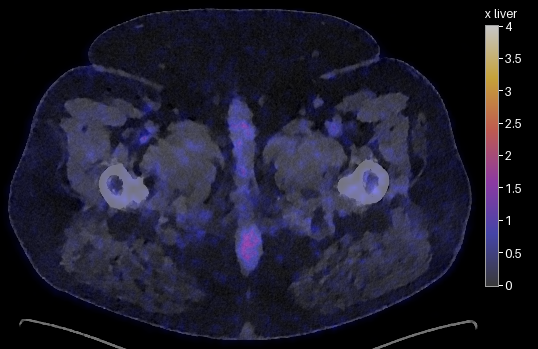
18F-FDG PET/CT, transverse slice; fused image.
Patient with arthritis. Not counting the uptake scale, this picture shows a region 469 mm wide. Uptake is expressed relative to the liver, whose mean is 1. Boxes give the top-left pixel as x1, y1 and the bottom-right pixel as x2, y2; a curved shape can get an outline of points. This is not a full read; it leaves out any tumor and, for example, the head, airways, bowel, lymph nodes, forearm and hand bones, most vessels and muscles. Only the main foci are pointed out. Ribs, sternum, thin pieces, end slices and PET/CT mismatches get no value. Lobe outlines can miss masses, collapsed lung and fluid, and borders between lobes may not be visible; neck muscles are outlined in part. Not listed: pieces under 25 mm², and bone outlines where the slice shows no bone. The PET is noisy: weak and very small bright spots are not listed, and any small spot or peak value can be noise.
Upper thighs.
[{"structure": "left gluteus maximus", "location": "x1=300 y1=210 x2=425 y2=306", "uptake": "mean uptake 0.2 times the liver's"}, {"structure": "right gluteus maximus", "location": "x1=69 y1=220 x2=194 y2=309", "uptake": "mean uptake 0.2 times the liver's"}, {"structure": "left femur", "location": "x1=338 y1=159 x2=389 y2=205", "uptake": "mean uptake 0.4 times the liver's"}, {"structure": "right femur", "location": "x1=98 y1=163 x2=148 y2=208", "uptake": "mean uptake 0.3 times the liver's"}]